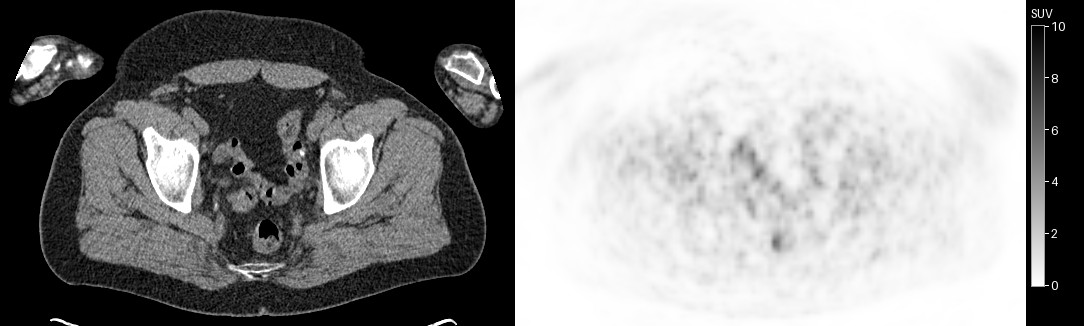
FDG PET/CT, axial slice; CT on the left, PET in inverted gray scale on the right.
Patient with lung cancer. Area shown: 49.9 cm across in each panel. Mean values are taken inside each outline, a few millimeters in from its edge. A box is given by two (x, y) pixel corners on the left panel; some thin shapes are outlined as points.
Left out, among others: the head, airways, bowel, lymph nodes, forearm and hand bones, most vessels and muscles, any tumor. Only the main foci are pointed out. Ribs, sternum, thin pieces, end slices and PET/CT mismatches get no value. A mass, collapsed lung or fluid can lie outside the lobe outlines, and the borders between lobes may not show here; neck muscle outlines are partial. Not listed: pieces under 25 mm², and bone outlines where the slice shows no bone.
The slice passes through the pelvis.
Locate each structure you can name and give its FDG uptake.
On this slice:
- Left external iliac or femoral artery: (320, 110)-(333, 123)
- Right external iliac or femoral artery: (182, 107)-(196, 120)
- Left external iliac or femoral vein: (307, 118)-(322, 140)
- Right external iliac or femoral vein: (193, 116)-(209, 134)
- Left gluteus maximus: (285, 210)-(444, 286); SUVmean about 0.7
- Right gluteus maximus: (82, 203)-(227, 288); SUVmean about 0.6
- Left gluteus medius: (373, 133)-(436, 217); SUVmean about 0.9
- Right gluteus medius: (82, 133)-(133, 211); SUVmean about 1.0
- Left gluteus minimus: outline (396, 132) (403, 137) (392, 175) (370, 203) (360, 208) (388, 138); SUVmean about 1.1
- Right gluteus minimus: outline (120, 132) (129, 136) (139, 166) (158, 200) (146, 197) (120, 166) (117, 155) (117, 135); SUVmean about 1.4
- Left iliopsoas: (325, 104)-(396, 135); SUVmean about 0.8
- Right iliopsoas: (130, 104)-(193, 139); SUVmean about 0.9
- Left ilium and acetabulum: (320, 133)-(373, 214); SUVmean about 1.8
- Right ilium and acetabulum: (143, 127)-(198, 212); SUVmean about 1.9
- Sacrum: (230, 263)-(281, 277)
There is also increased uptake at (257, 236)-(264, 248) (peak SUV 5.8 in this picture), outside the named organs. Uptake is also increased at (239, 167)-(248, 178) and (234, 152)-(239, 164) (highest among them: peak SUV 5.9 in this picture).